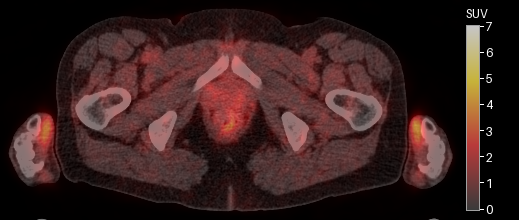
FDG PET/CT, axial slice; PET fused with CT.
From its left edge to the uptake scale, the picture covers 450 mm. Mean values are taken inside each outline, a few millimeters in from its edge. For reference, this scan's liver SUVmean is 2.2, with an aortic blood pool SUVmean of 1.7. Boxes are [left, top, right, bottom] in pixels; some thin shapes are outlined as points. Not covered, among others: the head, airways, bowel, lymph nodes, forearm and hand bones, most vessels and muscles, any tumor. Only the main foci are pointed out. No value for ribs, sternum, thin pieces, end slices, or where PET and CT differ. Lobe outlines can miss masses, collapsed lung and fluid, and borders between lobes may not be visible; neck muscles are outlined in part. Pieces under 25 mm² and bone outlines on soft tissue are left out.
Pelvis.
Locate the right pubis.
Outline 222,53 227,56 226,69 192,92 196,81 218,61.
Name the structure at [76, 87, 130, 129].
Right femur, mean SUV 0.6.
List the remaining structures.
Right ischium: [148, 110, 175, 150]; mean SUV 1.0
Right gluteus maximus: [76, 133, 204, 186]; mean SUV 0.6
Left ischium: [282, 111, 307, 150]; mean SUV 0.8
Left gluteus maximus: [253, 136, 377, 190]; mean SUV 0.6
Left pubis: [232, 56, 261, 90]; mean SUV 1.1
Left femur: [325, 89, 382, 130]; mean SUV 0.6
Left iliopsoas muscle: [324, 67, 343, 84]; mean SUV 1.1
Right iliopsoas muscle: [116, 64, 135, 86]; mean SUV 1.1